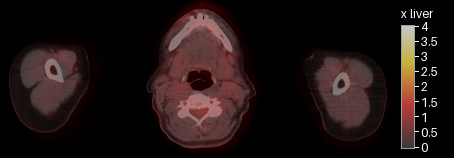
[18F]FDG PET/CT, axial view; PET fused with CT.
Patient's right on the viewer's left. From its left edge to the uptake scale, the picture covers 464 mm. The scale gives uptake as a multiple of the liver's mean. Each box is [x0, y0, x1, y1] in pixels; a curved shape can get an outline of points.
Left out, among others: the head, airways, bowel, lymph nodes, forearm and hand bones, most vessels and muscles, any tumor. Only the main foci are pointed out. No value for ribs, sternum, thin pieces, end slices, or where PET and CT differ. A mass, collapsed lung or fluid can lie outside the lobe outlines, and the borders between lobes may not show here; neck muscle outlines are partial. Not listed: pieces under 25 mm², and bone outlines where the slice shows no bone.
Level of the middle cervical spine.
Anatomy and uptake:
- Left humerus: [333, 73, 349, 94]; mean uptake 0.2 times the liver's
- Right humerus: [45, 59, 62, 81]; mean uptake 0.3 times the liver's
- Cervical vertebrae (parts of two levels): [178, 94, 218, 118] and [200, 107, 219, 120]